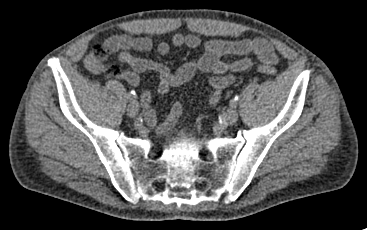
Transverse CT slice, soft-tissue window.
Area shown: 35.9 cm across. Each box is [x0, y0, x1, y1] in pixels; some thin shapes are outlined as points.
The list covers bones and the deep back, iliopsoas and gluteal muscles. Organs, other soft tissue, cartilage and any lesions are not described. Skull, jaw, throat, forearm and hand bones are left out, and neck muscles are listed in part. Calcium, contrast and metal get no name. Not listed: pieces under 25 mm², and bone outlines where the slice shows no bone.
The slice passes through the pelvis.
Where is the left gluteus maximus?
Outline 312,161 320,162 316,174 278,187 253,203 241,204 263,179.
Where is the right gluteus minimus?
Outline 44,76 53,81 57,106 83,134 86,143 58,126 44,109 40,95.
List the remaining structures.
Right paraspinal muscles: [146, 201, 171, 209]
Left iliopsoas muscle: [238, 62, 302, 126]
Right gluteus medius: outline 34,88 39,90 43,115 66,136 91,151 102,165 100,172 89,172 47,155 30,143 26,105
Left gluteus medius: outline 328,94 333,94 336,101 337,132 333,143 308,157 260,172 261,165 271,154 317,121 321,102
Right gluteus maximus: outline 40,158 53,159 78,175 100,182 113,191 120,203 116,206 103,203 82,190 55,180 41,169
Sacrum: [117, 136, 243, 206]
Right iliac bone: outline 52,58 59,61 80,109 101,127 116,131 114,143 133,179 133,201 124,198 114,186 95,145 61,109 57,81 49,66
Left iliac bone: outline 304,70 308,70 308,81 299,117 271,142 248,184 234,200 229,200 229,184 238,154 246,144 244,131 265,125 277,115 288,100 292,85
Right iliopsoas muscle: [67, 68, 126, 126]
Left gluteus minimus: outline 311,79 323,82 327,95 307,126 287,140 278,141 280,134 300,117 306,106 306,91